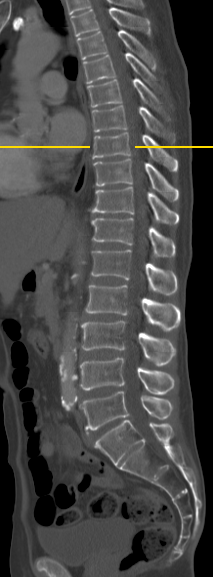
Sagittal CT along the spine; the yellow line, broken over the vertebra, marks the level of the next picture.
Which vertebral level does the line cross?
The slice is at T9.
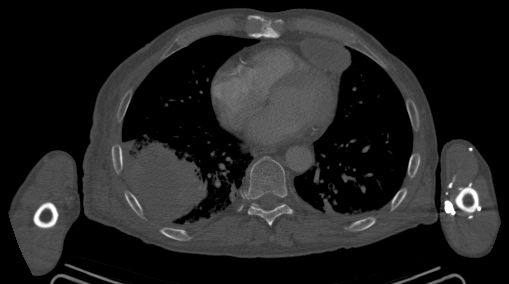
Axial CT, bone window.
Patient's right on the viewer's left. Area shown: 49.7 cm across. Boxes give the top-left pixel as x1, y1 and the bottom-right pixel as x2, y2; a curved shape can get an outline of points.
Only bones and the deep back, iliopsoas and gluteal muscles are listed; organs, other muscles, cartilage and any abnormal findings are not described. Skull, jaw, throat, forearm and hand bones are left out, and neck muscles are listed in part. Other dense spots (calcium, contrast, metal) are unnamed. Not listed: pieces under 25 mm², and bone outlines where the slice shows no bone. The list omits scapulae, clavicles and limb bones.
Structures:
T9 vertebra: x1=248 y1=156 x2=287 y2=198 and x1=248 y1=204 x2=294 y2=225
Left 5th rib: x1=360 y1=46 x2=385 y2=68
Left 6th rib: x1=406 y1=101 x2=419 y2=131
Left 7th rib: x1=408 y1=155 x2=419 y2=178
Left 8th rib: x1=391 y1=189 x2=405 y2=211
Left 9th rib: x1=345 y1=218 x2=374 y2=231
Right 5th rib: x1=161 y1=47 x2=174 y2=58
Right 6th rib: x1=117 y1=92 x2=131 y2=122
Right 7th rib: x1=112 y1=146 x2=122 y2=174
Right 8th rib: x1=126 y1=192 x2=145 y2=218
Right 9th rib: x1=161 y1=227 x2=191 y2=240
Sternum: x1=251 y1=17 x2=280 y2=37
Left deep back muscles: x1=277 y1=218 x2=325 y2=242
Right deep back muscles: x1=214 y1=219 x2=265 y2=242